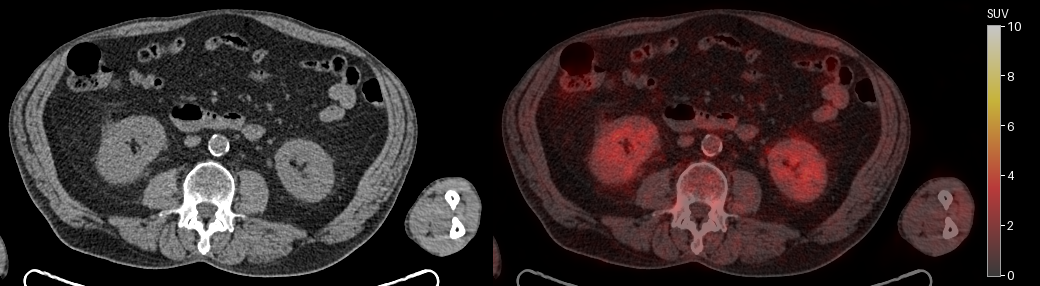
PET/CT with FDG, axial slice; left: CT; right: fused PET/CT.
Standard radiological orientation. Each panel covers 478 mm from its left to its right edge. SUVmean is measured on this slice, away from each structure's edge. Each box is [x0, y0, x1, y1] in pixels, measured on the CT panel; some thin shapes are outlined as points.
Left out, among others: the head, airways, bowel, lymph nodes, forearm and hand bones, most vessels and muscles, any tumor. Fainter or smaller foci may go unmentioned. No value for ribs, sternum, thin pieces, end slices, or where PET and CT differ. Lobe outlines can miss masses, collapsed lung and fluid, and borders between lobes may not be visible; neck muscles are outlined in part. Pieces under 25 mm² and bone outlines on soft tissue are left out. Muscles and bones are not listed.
The slice passes through the abdomen.
Outlined structures:
Left kidney: [274, 138, 333, 202]; SUVmean 2.6
Right kidney: [97, 115, 165, 182]; SUVmean 2.5
Aorta: [208, 134, 228, 154]; SUVmean 1.6
Inferior vena cava: [185, 135, 200, 147]